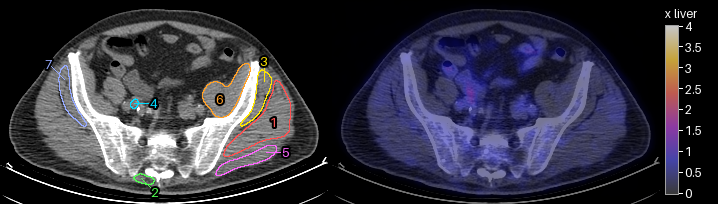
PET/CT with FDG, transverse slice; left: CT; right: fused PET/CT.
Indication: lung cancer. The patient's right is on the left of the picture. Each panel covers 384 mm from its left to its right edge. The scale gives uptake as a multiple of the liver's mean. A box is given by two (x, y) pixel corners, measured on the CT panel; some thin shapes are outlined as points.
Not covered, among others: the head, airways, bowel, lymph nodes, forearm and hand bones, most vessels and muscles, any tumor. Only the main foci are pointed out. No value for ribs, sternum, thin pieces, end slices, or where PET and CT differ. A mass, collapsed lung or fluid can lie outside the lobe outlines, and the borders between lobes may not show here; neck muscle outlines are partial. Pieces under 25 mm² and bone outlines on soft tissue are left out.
Pelvic level.
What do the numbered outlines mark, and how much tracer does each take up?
1: left gluteus medius, mean uptake 0.4 times the liver's
2: right deep back muscles
3: left gluteus minimus, mean uptake 0.3 times the liver's
4: right iliac vein
5: left gluteus maximus, mean uptake 0.3 times the liver's
6: left iliopsoas, mean uptake 0.3 times the liver's
7: right gluteus minimus, mean uptake 0.5 times the liver's
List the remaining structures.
Left iliac artery: (196, 104)-(204, 112)
Right iliac artery: (122, 101)-(129, 109)
Left iliac vein: (179, 101)-(201, 117)
Left deep back muscles: (167, 178)-(183, 185)
Right gluteus maximus: outline (49, 140) (92, 156) (108, 173) (100, 173) (58, 154) (49, 146); mean uptake 0.4 times the liver's
Right gluteus medius: (37, 73)-(98, 152); mean uptake 0.4 times the liver's
Right iliopsoas: (82, 67)-(125, 113); mean uptake 0.3 times the liver's
Left ilium: outline (254, 61) (259, 62) (260, 66) (252, 106) (231, 130) (213, 167) (200, 174) (196, 169) (196, 160) (208, 133) (208, 121) (212, 118) (224, 118) (234, 110) (244, 91) (251, 62); mean uptake 0.5 times the liver's
Right ilium: outline (70, 53) (78, 53) (78, 64) (90, 105) (98, 113) (114, 118) (114, 130) (124, 151) (124, 164) (120, 173) (115, 173) (106, 165) (96, 134) (76, 105) (68, 58); mean uptake 0.6 times the liver's
Sacrum: (115, 122)-(207, 181); mean uptake 0.5 times the liver's